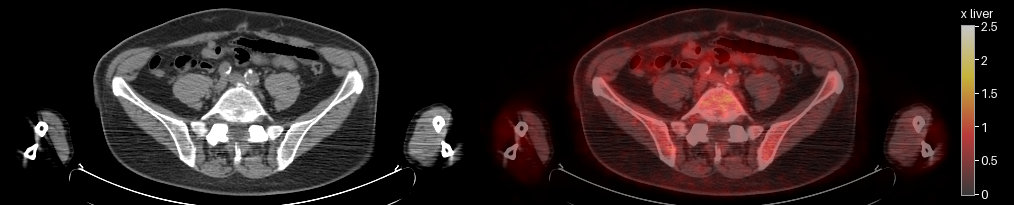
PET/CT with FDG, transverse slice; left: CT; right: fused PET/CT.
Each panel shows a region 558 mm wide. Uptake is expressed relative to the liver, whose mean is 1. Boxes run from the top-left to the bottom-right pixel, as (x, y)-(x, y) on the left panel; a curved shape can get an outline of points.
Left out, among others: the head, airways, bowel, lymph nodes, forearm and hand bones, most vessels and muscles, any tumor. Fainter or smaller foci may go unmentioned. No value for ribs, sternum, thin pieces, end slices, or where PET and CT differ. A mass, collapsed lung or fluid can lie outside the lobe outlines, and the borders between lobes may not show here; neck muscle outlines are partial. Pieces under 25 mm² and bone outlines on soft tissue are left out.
The slice passes through the pelvis.
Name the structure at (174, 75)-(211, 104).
Right psoas, mean uptake 0.4 times the liver's.
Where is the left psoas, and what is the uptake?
At (265, 74)-(297, 107); mean uptake 0.3 times the liver's.
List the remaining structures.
Right iliacus: (151, 104)-(170, 113)
Right ilium: outline (116, 77) (121, 78) (148, 107) (184, 123) (194, 147) (193, 166) (180, 158) (175, 141) (162, 122) (114, 93) (112, 81); mean uptake 0.7 times the liver's
Right deep back muscles: (198, 146)-(230, 176); mean uptake 0.3 times the liver's
Sacrum: (253, 126)-(282, 138) and (191, 122)-(205, 133) and (212, 125)-(223, 134)
Right gluteus medius: outline (122, 99) (155, 119) (169, 135) (173, 149) (166, 148) (135, 122) (121, 107); mean uptake 0.3 times the liver's
Left deep back muscles: (243, 148)-(275, 177); mean uptake 0.4 times the liver's
Left gluteus medius: outline (350, 96) (354, 96) (355, 102) (340, 125) (311, 149) (300, 152) (300, 145) (310, 130); mean uptake 0.3 times the liver's
Left ilium: outline (353, 71) (358, 74) (362, 83) (360, 92) (353, 92) (314, 123) (303, 135) (292, 160) (279, 169) (278, 150) (291, 126) (320, 114) (337, 96) (349, 72); mean uptake 0.7 times the liver's
Right common iliac vein: (214, 78)-(226, 90)
Left common iliac artery: (244, 70)-(258, 84)
Vertebra: (202, 86)-(269, 121) and (212, 134)-(226, 144) and (249, 134)-(263, 141) and (235, 147)-(239, 159); mean uptake 0.9 times the liver's
Right iliac artery: (218, 62)-(230, 75)
Left common iliac vein: (229, 73)-(245, 83)
Left iliopsoas: (299, 103)-(323, 119)